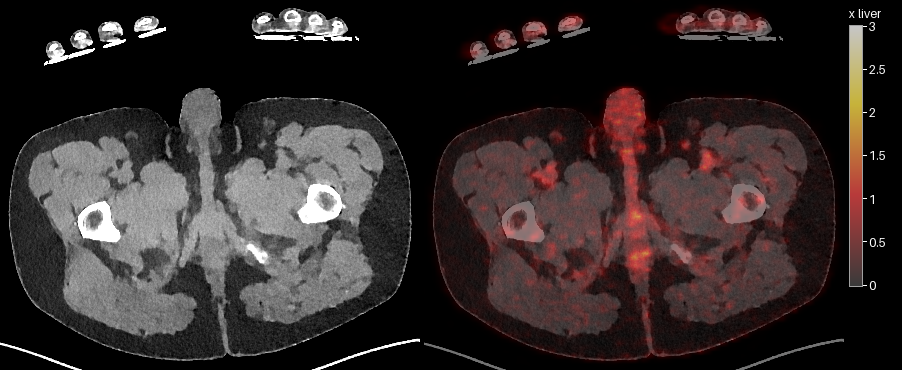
FDG PET/CT, transverse slice; CT on the left, PET fused with CT on the right.
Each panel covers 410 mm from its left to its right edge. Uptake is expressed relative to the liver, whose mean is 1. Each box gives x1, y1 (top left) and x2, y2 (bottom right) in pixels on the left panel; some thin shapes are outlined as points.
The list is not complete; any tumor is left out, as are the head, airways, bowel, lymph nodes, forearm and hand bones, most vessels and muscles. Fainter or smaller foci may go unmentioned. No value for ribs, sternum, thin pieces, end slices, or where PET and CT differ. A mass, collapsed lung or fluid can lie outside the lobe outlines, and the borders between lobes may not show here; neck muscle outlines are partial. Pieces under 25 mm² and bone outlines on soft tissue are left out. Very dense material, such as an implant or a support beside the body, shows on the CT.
The slice passes through the pelvis.
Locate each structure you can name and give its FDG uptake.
Left gluteus maximus, x1=245 y1=236 x2=366 y2=320, about 0.2 x liver. Right gluteus maximus x1=68 y1=252 x2=191 y2=331: about 0.2 x liver. Left ischiopubic ramus and ischium at x1=246 y1=241 x2=265 y2=263. Left femur, x1=300 y1=183 x2=342 y2=223, about 0.4 x liver. Right femur, x1=77 y1=201 x2=119 y2=242, about 0.3 x liver.